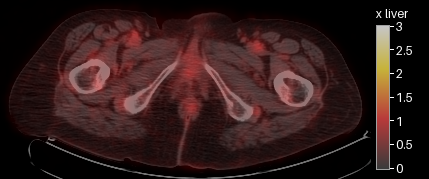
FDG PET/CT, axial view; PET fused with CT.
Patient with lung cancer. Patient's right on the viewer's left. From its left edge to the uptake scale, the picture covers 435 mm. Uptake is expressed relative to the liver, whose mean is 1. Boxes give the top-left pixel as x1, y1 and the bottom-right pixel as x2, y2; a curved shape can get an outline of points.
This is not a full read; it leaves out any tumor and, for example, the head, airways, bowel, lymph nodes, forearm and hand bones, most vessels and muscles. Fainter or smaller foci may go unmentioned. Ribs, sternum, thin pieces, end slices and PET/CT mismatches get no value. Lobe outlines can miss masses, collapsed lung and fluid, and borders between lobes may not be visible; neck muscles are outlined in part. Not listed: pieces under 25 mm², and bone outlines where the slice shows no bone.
Pelvic level.
Anatomy and uptake:
Left gluteus maximus: x1=222 y1=112 x2=311 y2=149; mean uptake 0.2 times the liver's
Right gluteus maximus: x1=56 y1=92 x2=143 y2=138; mean uptake 0.2 times the liver's
Left iliopsoas: x1=271 y1=55 x2=286 y2=72
Right iliopsoas: x1=102 y1=45 x2=115 y2=62
Left inferior pubic (ischiopubic) ramus and ischium: outline 203,61 218,74 231,92 252,108 247,119 241,121 229,114 222,93 201,65; mean uptake 0.3 times the liver's
Right inferior pubic (ischiopubic) ramus and ischium: outline 176,61 176,66 159,83 145,106 135,113 127,111 124,106 125,99 146,88; mean uptake 0.4 times the liver's
Left femur: x1=274 y1=71 x2=313 y2=107; mean uptake 0.3 times the liver's
Right femur: x1=68 y1=59 x2=109 y2=94; mean uptake 0.4 times the liver's